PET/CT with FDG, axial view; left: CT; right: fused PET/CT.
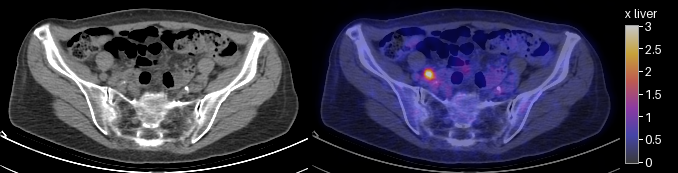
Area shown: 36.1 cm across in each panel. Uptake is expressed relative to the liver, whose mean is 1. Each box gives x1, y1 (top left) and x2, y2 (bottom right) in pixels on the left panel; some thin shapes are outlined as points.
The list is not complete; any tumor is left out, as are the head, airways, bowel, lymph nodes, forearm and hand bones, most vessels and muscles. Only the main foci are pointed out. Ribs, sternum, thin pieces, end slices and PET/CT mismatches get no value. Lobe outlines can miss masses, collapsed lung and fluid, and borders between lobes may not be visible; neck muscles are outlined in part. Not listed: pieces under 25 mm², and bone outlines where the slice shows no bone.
Pelvis.
Left iliac artery at x1=196 y1=76 x2=200 y2=81. Right iliac artery: x1=101 y1=71 x2=110 y2=80. Left iliac vein: x1=189 y1=84 x2=201 y2=92. The right iliac vein is at x1=109 y1=74 x2=119 y2=83. Left deep back muscles: x1=162 y1=144 x2=174 y2=150. The right deep back muscles are at x1=119 y1=138 x2=139 y2=149. Left gluteus maximus outline 245,111 254,113 246,124 210,144 192,149 221,122: mean uptake 0.3 times the liver's. Right gluteus maximus, outline 54,101 60,101 80,114 111,145 100,143 59,117 51,105, mean uptake 0.3 times the liver's. Left gluteus medius, outline 270,55 279,64 277,83 271,94 215,121 220,108 232,95 252,86 262,77, mean uptake 0.3 times the liver's. Right gluteus medius outline 32,60 39,61 71,85 84,99 88,111 80,111 43,87 32,74: mean uptake 0.3 times the liver's. The left gluteus minimus is at x1=245 y1=50 x2=265 y2=85. The right gluteus minimus is at x1=38 y1=44 x2=60 y2=74. Left iliacus x1=208 y1=64 x2=242 y2=91: mean uptake 0.3 times the liver's. The left psoas is at x1=197 y1=59 x2=213 y2=82, mean uptake 0.4 times the liver's. The right iliacus is at x1=61 y1=54 x2=98 y2=82, mean uptake 0.4 times the liver's. The right psoas is at x1=96 y1=53 x2=113 y2=71, mean uptake 0.4 times the liver's. Left ilium, outline 256,32 268,38 258,52 253,76 227,95 220,103 209,128 192,142 200,100 224,89 240,74 250,54, mean uptake 0.6 times the liver's. Right ilium, outline 44,25 48,26 57,52 69,69 82,80 106,88 107,103 114,114 106,134 95,124 86,97 79,86 50,64 43,43 34,34 36,29, mean uptake 0.6 times the liver's. Sacrum x1=109 y1=89 x2=198 y2=146: mean uptake 0.5 times the liver's.
A focus of increased uptake lies at the edge of the right iliac vein, at x1=113 y1=70 x2=120 y2=78; peak above 3 times the liver's mean, the top of the scale.